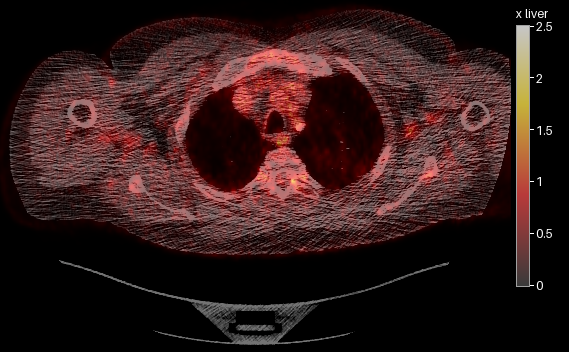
FDG PET/CT, transverse slice; fused image.
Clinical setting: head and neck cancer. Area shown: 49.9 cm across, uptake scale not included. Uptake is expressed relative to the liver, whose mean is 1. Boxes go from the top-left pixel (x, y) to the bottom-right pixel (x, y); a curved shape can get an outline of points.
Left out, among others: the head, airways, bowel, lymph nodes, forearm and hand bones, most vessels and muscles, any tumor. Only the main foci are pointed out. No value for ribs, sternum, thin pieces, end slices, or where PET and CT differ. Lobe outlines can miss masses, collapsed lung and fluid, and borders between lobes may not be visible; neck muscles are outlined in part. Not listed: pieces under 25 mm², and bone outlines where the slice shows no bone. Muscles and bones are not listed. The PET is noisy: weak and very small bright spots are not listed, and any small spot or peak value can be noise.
Thoracic level.
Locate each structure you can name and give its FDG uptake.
Left lower lobe: (307, 166) to (354, 188). Left upper lobe (294, 82) to (379, 178): mean uptake 0.2 times the liver's. Right upper lobe, (188, 96) to (268, 188), mean uptake 0.1 times the liver's.